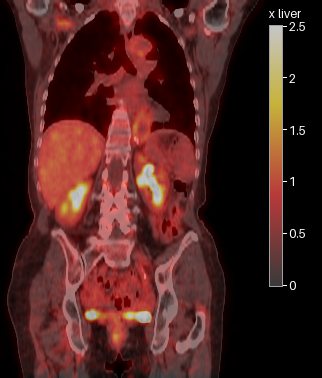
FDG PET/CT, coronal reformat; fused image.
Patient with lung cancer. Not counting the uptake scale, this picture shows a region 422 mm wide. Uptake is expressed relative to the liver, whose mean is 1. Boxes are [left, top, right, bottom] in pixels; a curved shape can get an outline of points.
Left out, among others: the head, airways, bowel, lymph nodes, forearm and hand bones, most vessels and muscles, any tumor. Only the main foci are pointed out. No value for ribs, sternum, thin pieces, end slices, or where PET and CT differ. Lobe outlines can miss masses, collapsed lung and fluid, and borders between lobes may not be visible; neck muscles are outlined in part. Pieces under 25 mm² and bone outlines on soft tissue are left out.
The plane lies in the middle of the trunk.
The left kidney is at [134, 153, 169, 211], about 1.3 x liver. The right kidney is at [56, 187, 85, 224], about 1.4 x liver. Liver [39, 122, 102, 208]: here 1.0 times the whole liver's mean. The lower lobe of the left lung is at [151, 91, 194, 143], about 0.3 x liver. Lower lobe of the right lung, [44, 81, 115, 136], about 0.3 x liver. Upper lobe of the left lung, [135, 12, 191, 99], about 0.2 x liver. Upper lobe of the right lung [53, 12, 118, 83]: about 0.2 x liver. The spleen is at [173, 137, 194, 180] and [146, 137, 165, 165], about 0.7 x liver. Heart muscle at [149, 109, 166, 121]. Left atrium at [119, 84, 141, 108]. The aorta is at [132, 119, 149, 143] and [132, 41, 150, 55], about 0.8 x liver. The left iliac vein is at [132, 250, 149, 265]. The pulmonary artery is at [137, 59, 153, 71] and [98, 78, 120, 83], about 0.7 x liver. The right gluteus maximus is at [29, 278, 47, 333], about 0.4 x liver. Left gluteus medius [178, 241, 209, 308]: about 0.3 x liver. The right gluteus medius is at [42, 241, 63, 290], about 0.3 x liver. Left gluteus minimus: [173, 278, 183, 299]. Left iliacus muscle at [156, 244, 177, 265]. Left iliac bone, acetabulum and ischium, outline 188,231 193,231 197,240 193,240 182,250 172,266 172,290 177,300 177,308 175,315 167,325 166,346 161,352 152,352 150,344 154,336 156,309 159,302 155,272 159,266 165,266 166,262 175,255, about 0.3 x liver. Right iliac bone and ischium outline 58,228 63,231 66,240 76,250 82,262 83,277 74,291 81,336 83,343 87,347 82,355 80,352 75,352 70,346 66,330 68,322 62,311 62,303 66,293 67,262 61,244 51,233 51,231 57,231: about 0.4 x liver. The sacrum is at [82, 253, 96, 274] and [108, 262, 128, 265]. The left clavicle is at [175, 9, 182, 15]. Right clavicle at [76, 3, 82, 11]. Left femur: [176, 312, 204, 352]. Left humerus, [203, 0, 228, 33], about 0.1 x liver. The right humerus is at [27, 0, 48, 15], about 0.2 x liver. Left scapula at [189, 16, 194, 21] and [205, 28, 210, 33]. Vertebrae (parts of 12 levels) [118, 0, 136, 2] and [119, 6, 135, 15] and [122, 16, 134, 24] and [114, 109, 127, 118] and [108, 119, 129, 133] and [106, 134, 130, 149] and [105, 150, 128, 165] and [102, 169, 107, 180] and [123, 172, 127, 180] and outline 102,184 105,184 107,193 112,194 113,200 116,194 120,193 121,184 125,184 128,194 136,194 135,199 132,196 127,196 126,199 123,199 120,211 116,203 111,202 107,215 105,200 91,199 92,194 102,193 and outline 123,200 126,200 128,209 133,209 134,206 137,206 139,211 126,211 123,224 117,218 113,218 108,227 105,224 105,216 101,215 100,203 103,203 107,216 112,209 117,209 118,212 121,212 and [120, 216, 136, 233] and [99, 219, 110, 236] and [88, 237, 133, 261]: about 0.7 x liver. Right ribs: [85, 16, 93, 24] and [68, 34, 72, 43] and [55, 56, 59, 65] and [49, 75, 52, 80] and [43, 91, 47, 99] and [41, 106, 44, 115] and [40, 122, 43, 130] and [37, 137, 40, 146] and [34, 159, 37, 165] and [37, 181, 39, 190]. The left ribs are at [159, 16, 167, 27] and [178, 41, 183, 49] and [187, 62, 191, 71] and [190, 81, 194, 86] and [194, 100, 197, 108] and [195, 116, 199, 124] and [194, 131, 197, 143] and [196, 150, 199, 158] and [195, 169, 198, 177] and [190, 191, 193, 196].
Increased uptake in or close to the left kidney lies at [137, 166, 161, 202]; peak above the display maximum of 2.5 x liver. On PET there is increased uptake at [70, 184, 85, 208], in or next to the right kidney (peak above the display maximum of 2.5 x liver).
There is also increased uptake at [127, 312, 150, 321] and [86, 309, 97, 318] (brightest of these: peak above the display maximum of 2.5 x liver).